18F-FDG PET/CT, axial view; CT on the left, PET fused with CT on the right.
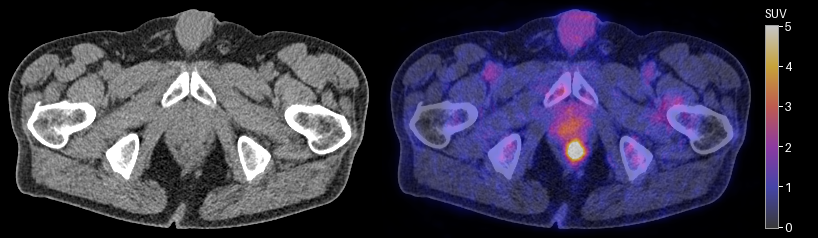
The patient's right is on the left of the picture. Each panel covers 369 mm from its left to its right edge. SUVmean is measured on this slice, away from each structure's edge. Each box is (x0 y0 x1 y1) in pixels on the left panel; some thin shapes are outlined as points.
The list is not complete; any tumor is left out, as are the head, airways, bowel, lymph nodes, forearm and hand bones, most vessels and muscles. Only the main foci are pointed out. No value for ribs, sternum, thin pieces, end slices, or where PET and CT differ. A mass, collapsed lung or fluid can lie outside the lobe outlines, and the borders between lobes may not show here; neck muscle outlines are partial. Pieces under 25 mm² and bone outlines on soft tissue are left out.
Pelvic level.
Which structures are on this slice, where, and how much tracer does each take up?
[{"structure": "left gluteus maximus", "location": "(204 160 336 218)", "uptake": "SUVmean about 0.5"}, {"structure": "right gluteus maximus", "location": "(34 150 163 212)", "uptake": "SUVmean about 0.5"}, {"structure": "left iliopsoas", "location": "(277 76 310 98)", "uptake": "SUVmean about 0.8"}, {"structure": "right iliopsoas", "location": "(70 74 102 98)", "uptake": "SUVmean about 0.7"}, {"structure": "left ischium", "location": "(238 136 270 180)", "uptake": "SUVmean about 1.4"}, {"structure": "left pubic bone", "location": "(190 72 215 108)", "uptake": "SUVmean about 1.3"}, {"structure": "right ischium", "location": "(106 133 138 178)", "uptake": "SUVmean about 1.2"}, {"structure": "right pubic bone", "location": "(162 72 187 108)", "uptake": "SUVmean about 1.9"}, {"structure": "left femur", "location": "(284 104 350 153)", "uptake": "SUVmean about 0.7"}, {"structure": "right femur", "location": "(27 101 96 148)", "uptake": "SUVmean about 0.6"}]
There is increased uptake outside the named organs at (185 140 201 159) (peak over SUV 5, where the scale ends).